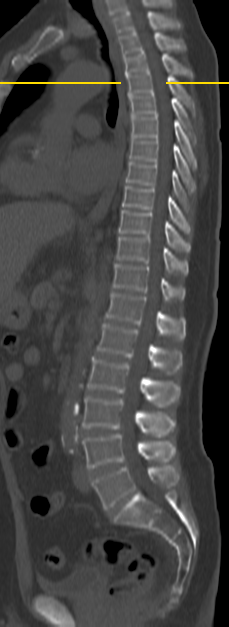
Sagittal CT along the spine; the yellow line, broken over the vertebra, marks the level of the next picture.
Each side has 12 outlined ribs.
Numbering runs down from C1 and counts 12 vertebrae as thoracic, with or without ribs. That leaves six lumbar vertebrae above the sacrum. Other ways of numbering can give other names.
The slice is at T4.
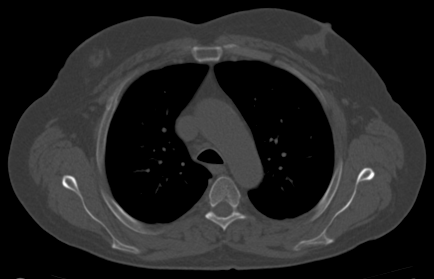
CT, axial slice, bone window.
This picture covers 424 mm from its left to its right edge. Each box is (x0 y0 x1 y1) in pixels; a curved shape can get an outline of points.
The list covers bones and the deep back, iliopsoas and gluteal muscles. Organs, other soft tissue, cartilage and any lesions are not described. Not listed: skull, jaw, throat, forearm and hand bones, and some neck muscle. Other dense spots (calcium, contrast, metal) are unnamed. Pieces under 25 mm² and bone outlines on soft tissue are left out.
| Structure | Location |
|---|---|
| T4 | (205 177 254 228) |
| left rib 3 | (284 66 326 104) |
| left rib 4 | outline 338,165 341,165 340,178 334,195 320,215 310,221 318,211 316,208 329,188 |
| right rib 3 | outline 122,83 107,123 103,161 99,170 96,159 99,128 111,97 |
| right rib 4 | outline 102,192 117,203 131,219 137,220 142,228 158,233 136,232 128,227 113,213 |
| sternum | (192 46 221 61) |
| left scapula | outline 365,167 371,168 374,175 357,185 351,202 327,227 326,234 332,240 296,247 300,241 311,239 322,232 351,197 357,176 |
| right scapula | outline 64,175 74,177 87,209 116,239 137,248 140,250 138,253 111,246 112,238 108,231 86,211 79,196 63,186 |
| left paraspinal muscles | (228 222 258 242) |
| right paraspinal muscles | (185 222 220 244) |